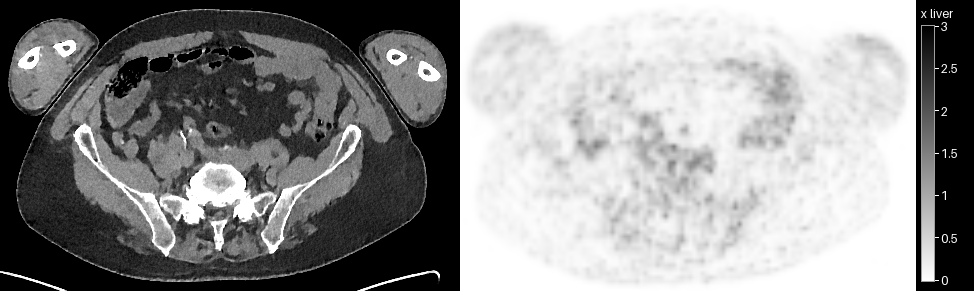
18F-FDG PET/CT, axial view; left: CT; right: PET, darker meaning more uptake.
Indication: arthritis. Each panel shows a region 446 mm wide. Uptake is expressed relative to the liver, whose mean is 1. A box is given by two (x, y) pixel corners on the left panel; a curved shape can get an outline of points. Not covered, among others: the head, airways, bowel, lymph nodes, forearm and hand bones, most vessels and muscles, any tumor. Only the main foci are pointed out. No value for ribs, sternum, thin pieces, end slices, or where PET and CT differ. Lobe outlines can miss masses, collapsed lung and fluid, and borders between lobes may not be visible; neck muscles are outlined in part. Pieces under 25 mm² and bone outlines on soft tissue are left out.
The slice passes through the pelvis.
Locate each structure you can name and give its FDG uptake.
Structures:
Left iliac artery: (219, 145)-(253, 163) and (188, 130)-(204, 144); mean uptake 0.9 times the liver's
Right iliac artery: (170, 131)-(189, 150); mean uptake 0.8 times the liver's
Left iliac vein: outline (196, 145) (216, 148) (231, 159) (250, 162) (250, 166) (240, 170) (233, 164) (208, 158) (197, 149)
Right iliac vein: (180, 150)-(193, 166)
Left deep back muscles: (227, 227)-(259, 256); mean uptake 0.3 times the liver's
Right deep back muscles: (177, 227)-(212, 260); mean uptake 0.3 times the liver's
Right gluteus maximus: (116, 230)-(149, 252)
Left gluteus medius: outline (356, 150) (360, 150) (361, 163) (352, 186) (309, 220) (291, 224) (291, 214) (302, 197) (335, 173); mean uptake 0.2 times the liver's
Right gluteus medius: outline (73, 150) (86, 157) (103, 179) (135, 205) (149, 225) (147, 232) (103, 209) (79, 189) (74, 178); mean uptake 0.2 times the liver's
Left iliopsoas: (251, 131)-(341, 186); mean uptake 0.2 times the liver's
Right iliopsoas: (96, 139)-(179, 190); mean uptake 0.2 times the liver's
Left ilium: outline (348, 125) (355, 125) (360, 130) (355, 149) (332, 172) (317, 179) (296, 197) (284, 222) (283, 240) (270, 252) (262, 240) (262, 231) (282, 190) (304, 184) (326, 170); mean uptake 0.6 times the liver's
Right ilium: outline (83, 124) (92, 131) (99, 158) (107, 169) (128, 187) (155, 197) (175, 236) (175, 243) (167, 255) (153, 243) (153, 230) (140, 208) (80, 150) (74, 133); mean uptake 0.5 times the liver's
Sacrum: (159, 193)-(275, 220) and (211, 219)-(226, 241); mean uptake 0.5 times the liver's
Vertebra: (188, 164)-(246, 195) and (239, 217)-(247, 221) and (190, 221)-(198, 223); mean uptake 0.7 times the liver's